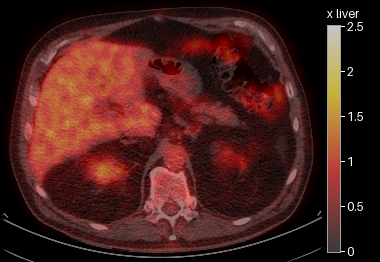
PET/CT with FDG, axial slice; PET fused with CT.
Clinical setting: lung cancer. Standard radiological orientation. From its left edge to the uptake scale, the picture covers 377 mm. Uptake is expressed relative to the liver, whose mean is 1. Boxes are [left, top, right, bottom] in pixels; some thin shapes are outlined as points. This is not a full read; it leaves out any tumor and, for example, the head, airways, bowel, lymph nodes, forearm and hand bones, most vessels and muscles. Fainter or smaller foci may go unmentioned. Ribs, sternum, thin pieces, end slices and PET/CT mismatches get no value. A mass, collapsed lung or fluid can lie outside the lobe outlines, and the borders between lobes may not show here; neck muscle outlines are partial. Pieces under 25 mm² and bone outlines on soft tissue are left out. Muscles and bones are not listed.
Abdominal level.
Anatomy and uptake:
Left adrenal gland: [184, 126, 199, 141]
Right adrenal gland: [120, 139, 137, 145]
Right kidney: [92, 163, 113, 180]
Liver: [29, 43, 160, 175]; here 1.1 times the whole liver's mean
Pancreas: [196, 103, 245, 127]; mean uptake 0.6 times the liver's
Stomach: [146, 57, 202, 101]; mean uptake 0.5 times the liver's
Aorta: [162, 144, 183, 168]; mean uptake 0.9 times the liver's
Inferior vena cava: [124, 125, 154, 136]; mean uptake 0.8 times the liver's
Portal and splenic vein: [200, 116, 213, 124] and [102, 103, 114, 115] and [87, 114, 101, 120]